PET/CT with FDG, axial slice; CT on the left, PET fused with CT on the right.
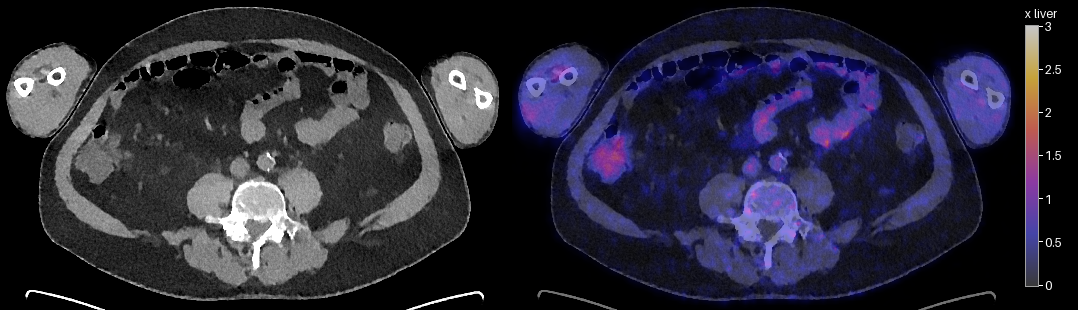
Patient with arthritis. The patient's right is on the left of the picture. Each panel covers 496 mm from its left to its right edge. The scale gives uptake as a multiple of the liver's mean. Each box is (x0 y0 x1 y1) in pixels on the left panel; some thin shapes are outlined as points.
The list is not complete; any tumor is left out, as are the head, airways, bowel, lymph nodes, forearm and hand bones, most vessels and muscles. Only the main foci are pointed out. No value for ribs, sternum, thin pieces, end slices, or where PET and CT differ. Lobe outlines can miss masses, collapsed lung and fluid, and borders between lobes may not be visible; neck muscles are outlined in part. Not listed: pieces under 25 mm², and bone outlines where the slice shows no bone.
Abdominal level.
Structures:
Aorta: (258 154 274 169)
IVC: (230 159 249 176); about 0.8 x liver
Left paraspinal muscles: (263 235 323 280); about 0.3 x liver
Right paraspinal muscles: (186 235 248 280); about 0.3 x liver
Left psoas muscle: (280 169 317 213); about 0.3 x liver
Right psoas muscle: (191 174 231 216); about 0.3 x liver
Vertebrae (parts of two levels): outline 250,182 275,186 283,197 284,212 300,225 294,228 294,239 286,230 281,238 270,235 261,245 255,270 252,267 252,245 243,233 222,232 217,224 204,221 209,216 228,216 239,188 and (233 234 241 239); about 0.6 x liver